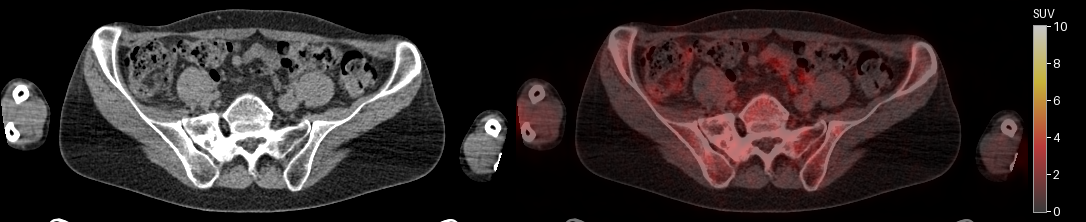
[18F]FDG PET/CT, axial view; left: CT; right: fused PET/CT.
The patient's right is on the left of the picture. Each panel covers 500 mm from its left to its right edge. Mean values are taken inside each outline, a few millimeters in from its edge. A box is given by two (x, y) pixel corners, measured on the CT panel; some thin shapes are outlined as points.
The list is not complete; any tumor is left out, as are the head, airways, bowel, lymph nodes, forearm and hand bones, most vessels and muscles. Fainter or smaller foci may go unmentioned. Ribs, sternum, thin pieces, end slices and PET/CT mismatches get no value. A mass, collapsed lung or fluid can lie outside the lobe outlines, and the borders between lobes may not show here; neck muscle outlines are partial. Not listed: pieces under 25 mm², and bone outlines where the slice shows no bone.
Pelvis.
Left iliac vein, (278, 94)-(299, 110), SUVmean 1.6. The right iliac vein is at (201, 96)-(208, 104). Left deep back muscles, (258, 162)-(280, 187), SUVmean 0.8. Right deep back muscles, (220, 162)-(248, 187), SUVmean 0.8. Left gluteus maximus, (311, 149)-(347, 181), SUVmean 0.8. The right gluteus maximus is at outline (141, 149) (148, 149) (167, 162) (173, 163) (180, 169) (183, 178) (177, 178) (167, 172) (165, 168) (147, 158). Left gluteus medius outline (412, 80) (417, 80) (417, 90) (407, 107) (364, 135) (341, 145) (331, 155) (317, 158) (318, 149) (335, 129): SUVmean 0.6. The right gluteus medius is at outline (89, 65) (99, 72) (136, 118) (173, 149) (176, 162) (167, 161) (127, 135) (98, 110) (86, 81), SUVmean 0.7. The left psoas is at (294, 72)-(331, 104), SUVmean 1.0. Left iliacus at outline (366, 96) (367, 98) (347, 115) (334, 118) (318, 118) (317, 116) (318, 112) (348, 105). Right psoas (177, 68)-(210, 102): SUVmean 1.1. The right iliacus is at (141, 105)-(182, 119). Left ilium, outline (398, 42) (410, 42) (416, 48) (420, 62) (417, 75) (397, 90) (363, 105) (350, 119) (331, 128) (314, 151) (307, 178) (299, 190) (291, 190) (284, 181) (284, 169) (309, 141) (314, 122) (345, 119) (361, 103) (376, 96) (391, 79), SUVmean 1.4. Right ilium, outline (101, 26) (120, 28) (114, 48) (114, 65) (117, 78) (128, 95) (144, 114) (157, 122) (182, 120) (180, 127) (191, 144) (216, 166) (217, 176) (211, 185) (195, 185) (174, 148) (141, 118) (132, 103) (107, 78) (92, 47) (95, 31), SUVmean 1.6. Sacrum, (183, 91)-(310, 172), SUVmean 1.9.